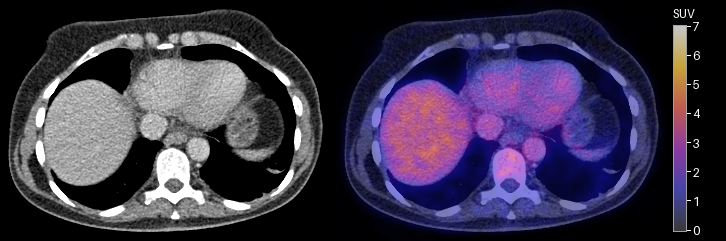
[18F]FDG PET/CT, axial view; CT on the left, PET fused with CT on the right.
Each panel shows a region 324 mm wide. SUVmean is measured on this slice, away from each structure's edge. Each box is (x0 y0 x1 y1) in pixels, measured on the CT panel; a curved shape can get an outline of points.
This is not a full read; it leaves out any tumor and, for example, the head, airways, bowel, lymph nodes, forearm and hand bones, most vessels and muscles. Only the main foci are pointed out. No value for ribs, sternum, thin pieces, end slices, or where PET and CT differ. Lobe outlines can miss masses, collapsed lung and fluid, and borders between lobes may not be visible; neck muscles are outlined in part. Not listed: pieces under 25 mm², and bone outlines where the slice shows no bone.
Lower chest and upper abdomen.
Liver, (44 81 133 184), mean SUV 3.3. Lower lobe of the left lung, outline 266,92 287,93 293,107 293,151 288,169 279,183 267,192 261,190 259,196 251,199 245,195 239,200 218,194 200,175 200,168 211,154 209,138 212,132 225,127 227,143 234,152 230,158 242,161 242,165 268,162 285,135 282,110, mean SUV 0.9, well below the liver. Lower lobe of the right lung outline 140,138 162,144 154,153 150,174 127,200 110,208 91,208 61,191 54,175 75,187 99,184 117,171 128,157 132,144: mean SUV 1.0, well below the liver. Middle lobe of the right lung (57 48 131 92): mean SUV 0.5, well below the liver. Upper lobe of the left lung outline 197,45 222,45 247,56 276,76 285,91 265,91 259,81 252,80 231,58 222,55 198,58 181,54 183,48: mean SUV 0.6, well below the liver. Spleen at (243 150 264 155). Stomach with its contents (231 108 256 144): mean SUV 1.3, well below the liver. Heart muscle (180 61 247 126): mean SUV 2.3, below the liver. Right atrium at (134 87 162 111). Left ventricle (197 67 241 112): mean SUV 2.4, below the liver. The right ventricle is at (138 59 211 107), mean SUV 2.3, below the liver. Aorta (186 138 210 160): mean SUV 2.5, below the liver. IVC (140 113 167 140): mean SUV 2.8, below the liver. Left paraspinal muscles, (180 199 222 217), mean SUV 1.0. The right paraspinal muscles are at (128 199 170 217), mean SUV 1.1. Sternum: (158 44 171 48). The vertebrae (parts of two levels) are at (145 148 204 203) and (172 212 177 218), mean SUV 2.7. Right ribs at (77 50 94 64) and (43 79 57 97) and (37 108 43 126) and (37 142 43 164) and (51 182 74 206) and (101 205 124 215). The left ribs are at (235 42 254 58) and (274 70 288 84) and (294 98 301 115) and (294 130 299 149) and (271 172 291 195) and (223 201 248 209).